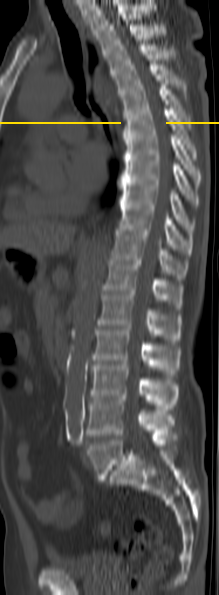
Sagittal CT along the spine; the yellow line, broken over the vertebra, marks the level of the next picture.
The line crosses the T6 vertebral body.
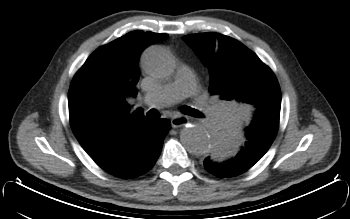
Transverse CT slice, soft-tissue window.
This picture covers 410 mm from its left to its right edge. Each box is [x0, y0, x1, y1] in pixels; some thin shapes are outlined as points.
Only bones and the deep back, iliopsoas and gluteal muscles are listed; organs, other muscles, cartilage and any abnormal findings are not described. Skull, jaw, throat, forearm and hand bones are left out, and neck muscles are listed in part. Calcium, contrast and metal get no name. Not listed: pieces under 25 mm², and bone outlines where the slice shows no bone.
Labeled structures:
Part of T5: [173, 187, 176, 194]
T6 vertebra: [162, 140, 188, 167] and [160, 173, 191, 186]
Left 3rd rib: [226, 32, 238, 38]
Left 4th rib: [257, 50, 275, 70]
Left 5th rib: [280, 98, 288, 129]
Left 6th rib: outline 271,150 274,150 274,153 269,162 256,175 246,179 250,175 250,169
Left 7th rib: [190, 165, 199, 176]
Right 3rd rib: [105, 33, 117, 42]
Right 4th rib: [69, 54, 86, 74]
Right 5th rib: [59, 96, 68, 123]
Right 6th rib: outline 74,146 78,146 86,154 105,179 99,177 83,163 75,152
Sternum: [157, 21, 183, 33]
Left scapula: outline 306,135 311,135 311,140 304,150 295,151 275,165 285,155 294,151 301,139
Right scapula: outline 36,138 44,138 56,154 66,158 72,164 56,155 44,152 37,144
Left deep back muscles: [179, 181, 210, 197]
Right deep back muscles: [141, 180, 171, 197]